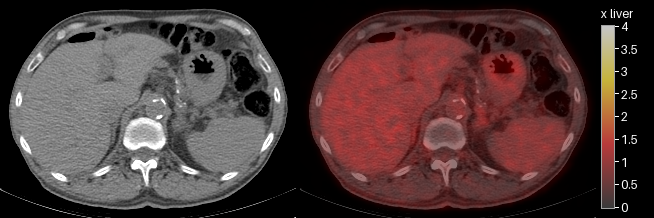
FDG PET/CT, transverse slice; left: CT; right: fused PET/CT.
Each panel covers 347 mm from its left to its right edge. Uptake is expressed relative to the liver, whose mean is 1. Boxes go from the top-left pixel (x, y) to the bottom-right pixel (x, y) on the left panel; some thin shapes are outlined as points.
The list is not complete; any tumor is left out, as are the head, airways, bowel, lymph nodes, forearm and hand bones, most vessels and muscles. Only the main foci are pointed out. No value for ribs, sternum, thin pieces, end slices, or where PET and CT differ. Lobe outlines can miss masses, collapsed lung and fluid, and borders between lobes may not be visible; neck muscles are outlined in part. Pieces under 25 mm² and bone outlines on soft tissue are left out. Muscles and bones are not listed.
Abdomen.
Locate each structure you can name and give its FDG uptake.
| Structure | Location | Uptake |
|---|---|---|
| left adrenal | (173, 112) to (187, 130) | - |
| right adrenal | (111, 122) to (117, 142) | - |
| liver | (22, 32) to (172, 172) | mean uptake on this slice 1.0 times the whole liver's mean |
| spleen | (186, 116) to (265, 171) | about 0.8 x liver |
| stomach with its contents | (183, 52) to (226, 106) | about 0.9 x liver |
| aorta | (145, 98) to (167, 117) | about 0.9 x liver |
| IVC | (105, 103) to (123, 122) | about 0.9 x liver |
| portal or splenic vein | (100, 59) to (110, 79) | - |